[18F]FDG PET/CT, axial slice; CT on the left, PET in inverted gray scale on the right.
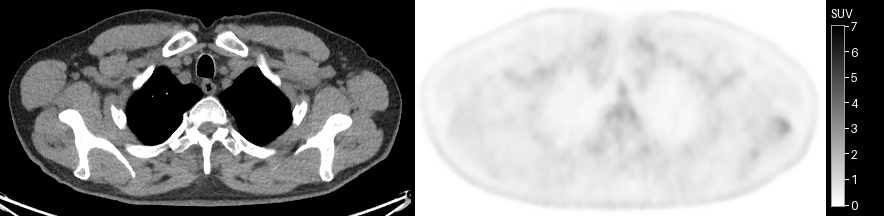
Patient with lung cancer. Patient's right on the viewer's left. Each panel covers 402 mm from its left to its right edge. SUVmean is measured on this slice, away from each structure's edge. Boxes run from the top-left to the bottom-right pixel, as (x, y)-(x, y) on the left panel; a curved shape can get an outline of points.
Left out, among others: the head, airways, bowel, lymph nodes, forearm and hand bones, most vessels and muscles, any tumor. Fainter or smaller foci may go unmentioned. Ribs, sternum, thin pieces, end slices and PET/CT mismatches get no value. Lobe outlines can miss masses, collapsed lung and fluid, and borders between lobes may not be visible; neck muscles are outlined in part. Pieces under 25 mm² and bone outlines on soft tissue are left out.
Level of the thoracic inlet.
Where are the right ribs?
At (134, 68)-(152, 90) and (112, 108)-(126, 128) and outline (185, 115) (189, 117) (189, 123) (173, 147) (168, 146) (154, 156) (139, 156) (129, 150) (132, 146) (145, 147) (163, 143) (182, 124).
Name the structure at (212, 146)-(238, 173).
Left deep back muscles, SUVmean 0.9.
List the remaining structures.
Left ribs: (260, 63)-(279, 86) and (292, 104)-(305, 124) and outline (227, 120) (227, 123) (241, 137) (254, 146) (269, 150) (270, 155) (262, 157) (241, 149) (226, 126)
Right scapula: outline (65, 109) (76, 110) (94, 133) (122, 155) (133, 174) (113, 152) (94, 147) (87, 154) (88, 176) (77, 176) (75, 171) (79, 159) (74, 131) (59, 117); SUVmean 0.6
Right upper lobe: (127, 68)-(200, 144); SUVmean 0.3
Right clavicle: (161, 32)-(194, 56); SUVmean 1.3
Left clavicle: (217, 32)-(248, 56); SUVmean 1.5
Right deep back muscles: (169, 147)-(200, 174); SUVmean 0.8
Left upper lobe: (221, 68)-(291, 144); SUVmean 0.3
Vertebrae (parts of two levels): (190, 97)-(225, 122) and (175, 127)-(202, 151) and (214, 129)-(226, 137) and (198, 136)-(223, 172) and (223, 139)-(239, 154); SUVmean 1.7
Left scapula: outline (335, 113) (347, 115) (351, 123) (333, 138) (332, 176) (326, 180) (320, 174) (320, 151) (316, 147) (302, 148) (307, 138); SUVmean 0.8